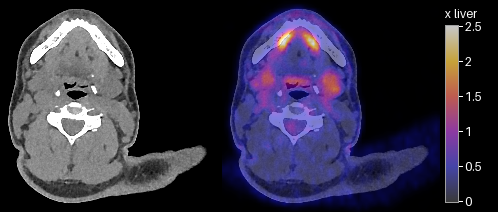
FDG PET/CT, axial view; left: CT; right: fused PET/CT.
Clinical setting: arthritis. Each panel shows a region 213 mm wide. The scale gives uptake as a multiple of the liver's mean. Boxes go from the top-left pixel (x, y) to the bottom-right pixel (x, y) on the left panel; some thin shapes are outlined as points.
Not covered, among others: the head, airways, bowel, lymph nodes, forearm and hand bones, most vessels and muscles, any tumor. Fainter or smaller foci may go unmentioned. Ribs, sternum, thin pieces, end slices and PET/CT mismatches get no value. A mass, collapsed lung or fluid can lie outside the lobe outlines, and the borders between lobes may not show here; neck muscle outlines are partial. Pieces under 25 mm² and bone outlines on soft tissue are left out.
Level of the middle cervical spine.
Outlined structures:
- Cervical vertebra: (47, 106) to (102, 150)
There is a focus of increased uptake at the level of the middle of the neck, over 4 cm in front of the spine (peak above 2.5 times the liver's mean, the top of the scale), at (55, 31) to (72, 50). Focal uptake at the level of the middle of the neck, over 4 cm in front of the spine, at (80, 32) to (96, 50): peak above 2.5 times the liver's mean, the top of the scale. There is a focus of increased uptake at the level of the middle of the neck, left of the midline, in front of the spine (peak uptake 1.7 times the liver's mean), at (102, 76) to (116, 92). Focal uptake at the level of the middle of the neck, right of the midline, in front of the spine, at (42, 75) to (48, 81): peak uptake 1.4 times the liver's mean.